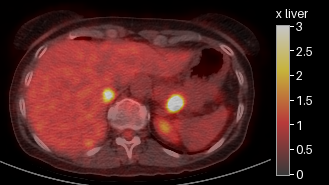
18F-FDG PET/CT, transverse slice; fused image.
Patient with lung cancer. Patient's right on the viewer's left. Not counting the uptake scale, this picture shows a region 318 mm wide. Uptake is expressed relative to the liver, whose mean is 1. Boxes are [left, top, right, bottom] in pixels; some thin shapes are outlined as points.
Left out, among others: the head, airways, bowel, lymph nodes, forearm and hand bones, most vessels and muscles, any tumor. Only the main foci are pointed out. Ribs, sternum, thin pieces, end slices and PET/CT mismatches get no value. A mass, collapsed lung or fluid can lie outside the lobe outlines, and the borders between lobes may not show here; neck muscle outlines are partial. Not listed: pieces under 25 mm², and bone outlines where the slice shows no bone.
The slice passes through the abdomen.
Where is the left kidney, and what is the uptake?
At [153, 119, 175, 141]; mean uptake 1.5 times the liver's.
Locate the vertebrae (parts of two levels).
At [113, 99, 144, 114] and [121, 124, 140, 129] and [117, 138, 139, 158].
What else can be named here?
Right deep back muscles: [87, 147, 125, 165]; mean uptake 0.4 times the liver's
Liver: [27, 40, 190, 155]; here 1.0 times the whole liver's mean away from the focus
Right ribs: [35, 46, 45, 58] and [25, 72, 31, 85] and [19, 99, 24, 116] and [34, 135, 49, 151] and [87, 147, 100, 154]
Left ribs: [221, 45, 233, 55] and [236, 71, 242, 84] and [236, 104, 242, 121] and [208, 139, 223, 152] and [164, 149, 178, 156]
Spleen: [174, 106, 227, 150]; mean uptake 0.7 times the liver's
Inferior vena cava: [109, 81, 122, 91]
Left deep back muscles: [133, 145, 176, 165]; mean uptake 0.3 times the liver's
Aorta: [130, 79, 150, 97]; mean uptake 0.7 times the liver's
Stomach: [156, 48, 228, 110]; mean uptake 0.5 times the liver's away from the focus; within 1 cm of its outline or inside it: peak above 3 times the liver's mean, the top of the scale
A focus of increased uptake lies over the stomach, at [167, 95, 183, 111]; peak above 3 times the liver's mean, the top of the scale. There is a focus of increased uptake at the edge of the liver (peak above 3 times the liver's mean, the top of the scale), at [104, 90, 113, 100].